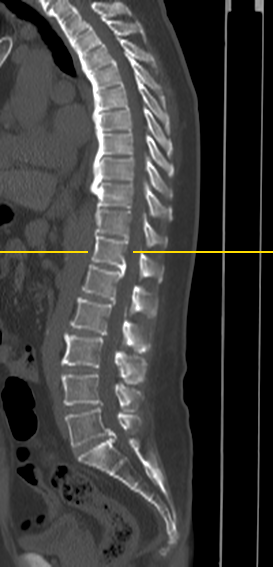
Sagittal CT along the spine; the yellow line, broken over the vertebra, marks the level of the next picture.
Level: T12.
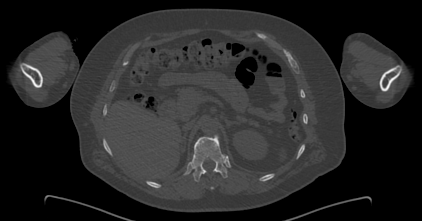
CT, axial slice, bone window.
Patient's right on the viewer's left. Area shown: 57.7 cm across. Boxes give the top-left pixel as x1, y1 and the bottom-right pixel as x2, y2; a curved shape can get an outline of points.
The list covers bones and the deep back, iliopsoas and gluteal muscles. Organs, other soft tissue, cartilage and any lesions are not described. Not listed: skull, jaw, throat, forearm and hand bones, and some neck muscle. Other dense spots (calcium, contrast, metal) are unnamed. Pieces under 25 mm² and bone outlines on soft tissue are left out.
On this slice:
- T12 vertebra: x1=192 y1=137 x2=227 y2=181
- Left 7th rib: x1=290 y1=60 x2=298 y2=72
- Left 8th rib: x1=301 y1=90 x2=304 y2=96
- Left 9th rib: x1=303 y1=114 x2=306 y2=123
- Left 10th rib: x1=296 y1=145 x2=304 y2=158
- Left 11th rib: x1=260 y1=174 x2=273 y2=180
- Left 12th rib: x1=224 y1=157 x2=230 y2=167
- Right 8th rib: x1=110 y1=81 x2=114 y2=91
- Right 9th rib: x1=103 y1=104 x2=107 y2=115
- Right 10th rib: x1=103 y1=139 x2=111 y2=155
- Right 11th rib: x1=146 y1=181 x2=160 y2=187
- Right 12th rib: x1=185 y1=163 x2=193 y2=174
- Left humerus: x1=379 y1=65 x2=401 y2=91
- Right humerus: x1=20 y1=63 x2=42 y2=87
- Left deep back muscles: x1=216 y1=172 x2=257 y2=193
- Right deep back muscles: x1=165 y1=177 x2=206 y2=197